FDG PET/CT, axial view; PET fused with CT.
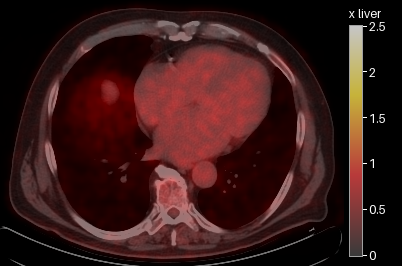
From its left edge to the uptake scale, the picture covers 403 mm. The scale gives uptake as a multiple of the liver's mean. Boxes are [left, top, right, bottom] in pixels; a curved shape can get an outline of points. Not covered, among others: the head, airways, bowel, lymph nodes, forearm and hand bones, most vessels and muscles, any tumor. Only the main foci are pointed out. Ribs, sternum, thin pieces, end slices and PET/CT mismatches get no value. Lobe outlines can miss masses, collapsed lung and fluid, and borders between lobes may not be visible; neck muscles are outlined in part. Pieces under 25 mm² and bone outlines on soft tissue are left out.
Thoracic level.
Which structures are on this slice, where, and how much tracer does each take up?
Liver: [104, 83, 116, 98]. The left lower lobe is at [199, 112, 295, 228], mean uptake 0.2 times the liver's. Right lower lobe, [53, 108, 157, 230], mean uptake 0.3 times the liver's. Right middle lobe, [53, 35, 151, 119], mean uptake 0.2 times the liver's. Left upper lobe, [259, 69, 294, 127], mean uptake 0.2 times the liver's. Myocardium, outline 243,59 256,61 266,70 271,88 270,101 258,127 240,141 228,143 225,140 243,128 259,107 262,82 258,72 247,66 240,68 218,88 201,95 196,101 193,96 223,67, mean uptake 0.4 times the liver's. Left atrium [156, 109, 225, 159]: mean uptake 0.6 times the liver's. Right atrium, [134, 68, 190, 124], mean uptake 0.6 times the liver's. The left ventricle is at [196, 67, 261, 138], mean uptake 0.7 times the liver's. Right ventricle, [169, 45, 244, 95], mean uptake 0.6 times the liver's. The aorta is at [192, 161, 217, 188], mean uptake 0.7 times the liver's. The left deep back muscles are at [177, 226, 214, 244], mean uptake 0.3 times the liver's. Right deep back muscles, [135, 227, 169, 244], mean uptake 0.3 times the liver's. Sternum: [169, 26, 190, 40]. Vertebrae (parts of two levels) [147, 171, 196, 234] and [172, 231, 175, 244]: mean uptake 0.6 times the liver's. The right ribs are at [48, 85, 57, 114] and [46, 144, 56, 174] and outline 155,205 158,212 147,227 124,238 99,237 75,219 76,217 102,231 118,233 142,223. Left ribs at outline 267,50 274,54 288,68 295,83 292,84 281,69 269,58 265,52 and [296, 114, 304, 147] and outline 289,173 291,173 291,180 284,196 273,212 263,220 and outline 190,204 205,220 221,230 214,231 200,225 188,210.